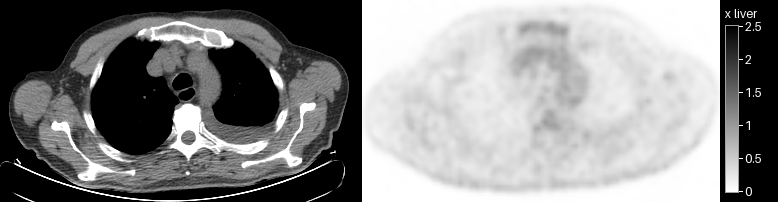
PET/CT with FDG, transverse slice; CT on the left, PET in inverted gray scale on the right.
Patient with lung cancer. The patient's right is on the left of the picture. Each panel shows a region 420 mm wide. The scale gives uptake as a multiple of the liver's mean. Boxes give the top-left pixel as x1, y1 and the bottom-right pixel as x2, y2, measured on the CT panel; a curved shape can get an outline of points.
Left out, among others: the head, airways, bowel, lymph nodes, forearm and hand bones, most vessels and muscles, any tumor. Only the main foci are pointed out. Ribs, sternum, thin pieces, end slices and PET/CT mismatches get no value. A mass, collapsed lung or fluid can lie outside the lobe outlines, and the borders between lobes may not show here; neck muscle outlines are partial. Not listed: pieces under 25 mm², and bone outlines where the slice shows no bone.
Thoracic level.
| Structure | Location | Uptake |
|---|---|---|
| left upper lobe | x1=210 y1=44 x2=276 y2=125 | mean uptake 0.2 times the liver's |
| right upper lobe | x1=92 y1=40 x2=178 y2=154 | mean uptake 0.3 times the liver's |
| aorta | x1=192 y1=57 x2=219 y2=103 | - |
| left deep back muscles | x1=192 y1=150 x2=219 y2=171 | mean uptake 0.4 times the liver's |
| right deep back muscles | x1=156 y1=151 x2=183 y2=172 | mean uptake 0.4 times the liver's |
| left scapula | outline 304,103 313,103 314,107 303,114 301,129 290,145 290,151 301,159 300,162 290,165 282,157 243,165 245,161 263,159 288,145 299,127 300,106 | - |
| right scapula | outline 63,121 69,126 75,146 86,157 110,168 130,168 134,172 99,170 91,179 81,179 78,175 86,168 86,160 73,147 63,130 52,127 53,122 | - |
| sternum | x1=151 y1=21 x2=205 y2=43 | - |
| vertebrae (parts of two levels) | x1=177 y1=105 x2=198 y2=120 and outline 179,119 184,119 189,124 197,121 199,135 210,141 218,152 202,146 188,158 180,150 170,147 177,138 176,122 | - |
| right ribs | x1=90 y1=64 x2=101 y2=87 and x1=85 y1=115 x2=94 y2=133 and x1=168 y1=127 x2=175 y2=139 and x1=101 y1=145 x2=124 y2=160 | - |
| left ribs | x1=225 y1=40 x2=232 y2=48 and x1=270 y1=69 x2=282 y2=88 and x1=276 y1=112 x2=286 y2=130 and outline 201,123 208,132 226,143 251,145 262,142 265,145 252,153 239,153 221,148 215,141 201,134 | - |